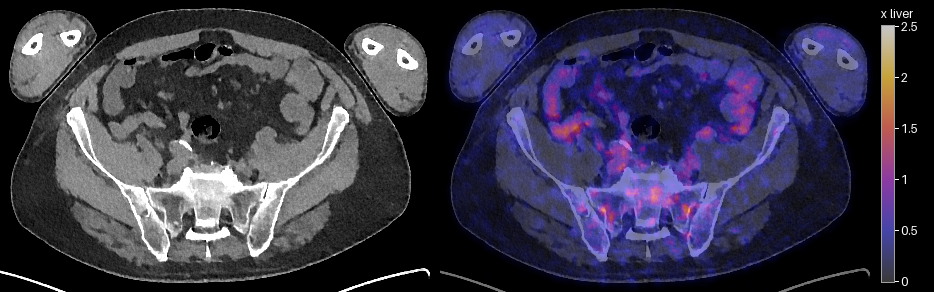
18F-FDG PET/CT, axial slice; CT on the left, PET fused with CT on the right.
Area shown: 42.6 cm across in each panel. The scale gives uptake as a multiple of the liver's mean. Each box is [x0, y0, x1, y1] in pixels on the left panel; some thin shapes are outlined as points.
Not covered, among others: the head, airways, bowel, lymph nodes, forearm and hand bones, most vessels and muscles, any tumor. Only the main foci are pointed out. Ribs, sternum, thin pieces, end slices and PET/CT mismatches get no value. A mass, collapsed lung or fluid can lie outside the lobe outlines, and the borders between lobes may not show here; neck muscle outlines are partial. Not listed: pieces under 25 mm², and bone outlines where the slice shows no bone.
Pelvic level.
Anatomy and uptake:
Left iliac artery: [247, 158, 256, 166]
Right iliac artery: [169, 140, 189, 157]
Left iliac vein: [230, 162, 251, 173]
Right iliac vein: [166, 157, 182, 174]
Left paraspinal muscles: [214, 237, 243, 258]; about 0.4 x liver
Right paraspinal muscles: [172, 239, 202, 259]; about 0.3 x liver
Left gluteus maximus: [277, 206, 328, 248]; about 0.2 x liver
Right gluteus maximus: outline 73,205 83,206 125,229 142,246 145,258 132,261 104,244 75,219 70,210; about 0.2 x liver
Left gluteus medius: outline 349,131 356,138 356,168 350,182 294,218 281,221 281,211 292,189 331,161 344,134; about 0.2 x liver
Right gluteus medius: outline 60,137 65,138 80,161 104,185 122,198 133,214 133,224 113,218 60,184 55,168; about 0.2 x liver
Right gluteus minimus: [69, 134, 80, 154]
Left iliopsoas muscle: [249, 117, 328, 179]; about 0.2 x liver
Right iliopsoas muscle: [89, 122, 162, 182]; about 0.2 x liver
Left iliac bone: outline 337,106 345,109 348,122 333,150 286,189 274,222 273,238 257,256 252,256 247,234 266,197 267,186 293,177 314,161 323,148 332,112; about 0.5 x liver
Right iliac bone: outline 72,108 82,111 92,151 99,161 127,185 139,186 145,192 148,204 165,226 169,242 165,261 160,261 141,238 140,225 121,189 81,150 77,137 67,124 67,112; about 0.5 x liver
Sacrum: [146, 169, 266, 234] and [186, 226, 229, 241]; about 0.7 x liver